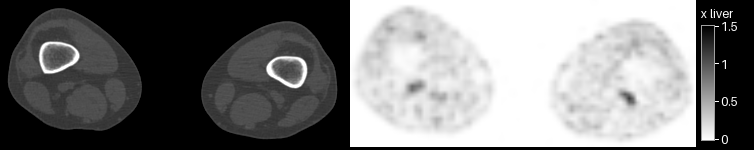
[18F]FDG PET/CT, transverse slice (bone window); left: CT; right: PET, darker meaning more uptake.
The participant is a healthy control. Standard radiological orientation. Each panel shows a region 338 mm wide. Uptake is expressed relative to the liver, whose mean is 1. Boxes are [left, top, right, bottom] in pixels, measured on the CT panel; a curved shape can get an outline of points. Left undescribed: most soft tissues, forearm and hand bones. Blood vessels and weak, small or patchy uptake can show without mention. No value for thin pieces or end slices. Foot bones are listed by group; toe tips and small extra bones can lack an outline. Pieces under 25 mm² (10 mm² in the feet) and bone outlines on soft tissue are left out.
The slice passes through the thighs.
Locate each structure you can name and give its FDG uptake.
On this slice:
- Left femur: [266, 55, 307, 88]; mean uptake 0.1 times the liver's
- Right femur: [38, 41, 79, 73]; mean uptake 0.1 times the liver's